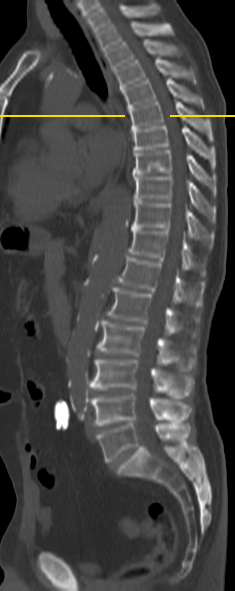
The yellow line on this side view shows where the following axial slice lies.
The line crosses the T6 vertebral body.
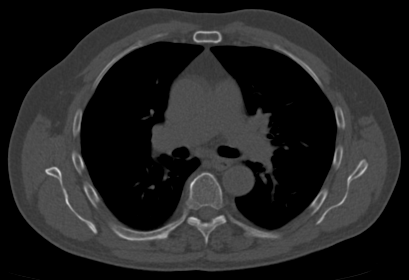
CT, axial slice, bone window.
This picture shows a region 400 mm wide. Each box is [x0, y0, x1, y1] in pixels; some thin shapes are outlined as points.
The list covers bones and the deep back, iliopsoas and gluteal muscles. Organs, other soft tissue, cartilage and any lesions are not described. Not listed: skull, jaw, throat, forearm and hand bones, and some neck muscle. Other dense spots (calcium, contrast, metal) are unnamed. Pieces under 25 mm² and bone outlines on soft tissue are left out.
Labeled structures:
- T6 vertebra: [188, 173, 221, 209] and outline 188,218 201,222 210,222 214,218 224,218 226,221 217,224 207,235 205,241 204,235 197,227 188,223
- Left 3rd rib: [282, 50, 323, 87]
- Left 4th rib: [336, 107, 344, 129]
- Left 5th rib: [333, 147, 341, 169]
- Left 6th rib: [310, 190, 326, 215]
- Left 7th rib: [232, 219, 277, 237]
- Right 3rd rib: [93, 41, 141, 89]
- Right 4th rib: [73, 110, 81, 137]
- Right 5th rib: [73, 153, 84, 174]
- Right 6th rib: [84, 184, 98, 207]
- Right 7th rib: outline 187,207 186,217 163,238 130,240 113,229 115,225 134,232 158,230 180,218
- Sternum: [193, 31, 221, 43]
- Left scapula: outline 362,160 365,160 367,167 361,175 350,182 344,201 330,209 323,219 317,222 329,207 342,199 349,175
- Right scapula: outline 50,167 59,169 70,205 81,217 93,223 96,232 67,205 59,181 45,171
- Left deep back muscles: [211, 227, 247, 251]
- Right deep back muscles: [167, 228, 201, 252]